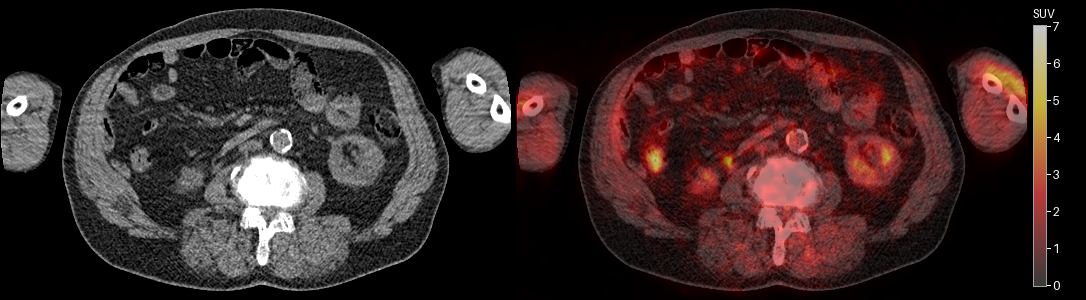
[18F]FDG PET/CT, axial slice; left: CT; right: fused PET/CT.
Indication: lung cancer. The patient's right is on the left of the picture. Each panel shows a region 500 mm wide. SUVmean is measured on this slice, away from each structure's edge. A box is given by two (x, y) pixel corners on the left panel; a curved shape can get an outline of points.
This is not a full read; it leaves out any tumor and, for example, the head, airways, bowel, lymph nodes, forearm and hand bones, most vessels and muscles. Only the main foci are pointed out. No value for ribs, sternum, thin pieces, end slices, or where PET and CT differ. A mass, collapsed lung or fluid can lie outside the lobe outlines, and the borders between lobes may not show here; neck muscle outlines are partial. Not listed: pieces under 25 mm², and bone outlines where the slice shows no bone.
The slice passes through the abdomen.
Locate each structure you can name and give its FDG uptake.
[{"structure": "left kidney", "location": "(328, 134)-(384, 186)", "uptake": "SUVmean 2.5"}, {"structure": "right kidney", "location": "(177, 168)-(202, 190)", "uptake": "SUVmean 2.9"}, {"structure": "aorta", "location": "(271, 130)-(291, 150)", "uptake": "SUVmean 1.9"}, {"structure": "inferior vena cava", "location": "(240, 141)-(260, 150)"}, {"structure": "left deep back muscles", "location": "(272, 225)-(342, 275)", "uptake": "SUVmean 1.4"}, {"structure": "right deep back muscles", "location": "(186, 224)-(253, 274)", "uptake": "SUVmean 1.0"}, {"structure": "left psoas", "location": "(304, 173)-(323, 212)", "uptake": "SUVmean 0.8"}, {"structure": "right psoas", "location": "(204, 168)-(228, 207)", "uptake": "SUVmean 1.0"}, {"structure": "vertebrae (parts of two levels)", "location": "(243, 159)-(297, 206) and (240, 207)-(259, 227) and (281, 213)-(294, 232) and outline (254, 215) (265, 222) (266, 228) (278, 219) (282, 219) (287, 228) (277, 230) (268, 238) (270, 250) (263, 264) (257, 258) (260, 231) (256, 226) (249, 226)", "uptake": "SUVmean 1.9"}]
On PET there is increased uptake at (368, 154)-(373, 160), in or next to the left kidney (peak SUV 5.1 in this picture).
A focus of increased uptake lies in or next to an elbow, forearm or hand, at (475, 73)-(506, 92); peak SUV 4.5 in this picture.
There is also increased uptake at (134, 151)-(144, 169) (peak SUV 6.6 in this picture), outside the named organs. Uptake is also increased at (209, 157)-(214, 165) (peak SUV 4.9 in this picture).